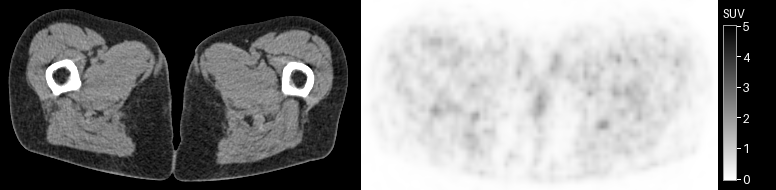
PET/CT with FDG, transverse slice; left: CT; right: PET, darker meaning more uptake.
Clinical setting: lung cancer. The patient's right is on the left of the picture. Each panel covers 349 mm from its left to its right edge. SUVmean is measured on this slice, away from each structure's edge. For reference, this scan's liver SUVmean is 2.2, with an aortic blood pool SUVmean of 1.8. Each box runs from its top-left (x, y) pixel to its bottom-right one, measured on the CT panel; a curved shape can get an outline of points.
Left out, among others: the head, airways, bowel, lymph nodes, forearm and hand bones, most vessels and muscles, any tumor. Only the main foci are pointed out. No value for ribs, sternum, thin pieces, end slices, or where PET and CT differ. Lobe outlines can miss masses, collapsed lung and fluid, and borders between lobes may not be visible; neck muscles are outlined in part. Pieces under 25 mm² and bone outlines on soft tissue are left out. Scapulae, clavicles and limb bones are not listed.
Level of the upper thighs, below the pelvic bones.
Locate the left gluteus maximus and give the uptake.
At (220, 104) to (301, 163); mean SUV 0.7.
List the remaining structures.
Right gluteus maximus: (48, 102) to (130, 153); mean SUV 0.7